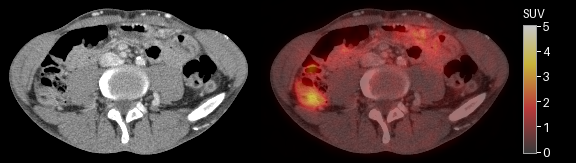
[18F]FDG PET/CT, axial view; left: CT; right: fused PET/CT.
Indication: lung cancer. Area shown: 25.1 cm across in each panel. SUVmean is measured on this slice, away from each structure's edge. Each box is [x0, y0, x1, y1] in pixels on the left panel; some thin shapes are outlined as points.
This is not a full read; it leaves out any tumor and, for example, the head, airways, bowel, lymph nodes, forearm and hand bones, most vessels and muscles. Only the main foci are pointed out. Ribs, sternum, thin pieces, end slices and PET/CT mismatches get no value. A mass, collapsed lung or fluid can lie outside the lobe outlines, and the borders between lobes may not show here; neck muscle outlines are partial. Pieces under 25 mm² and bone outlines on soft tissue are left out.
Level of the iliac crests.
The stomach with its contents is at [131, 24, 154, 37]. Left common iliac artery: [135, 56, 144, 65]. IVC at [101, 53, 120, 65]. Left paraspinal muscles [132, 115, 187, 151]: mean SUV 0.6. The right paraspinal muscles are at [63, 115, 117, 149], mean SUV 0.5. Left psoas muscle [149, 66, 182, 102]: mean SUV 0.6. Right psoas muscle [69, 64, 99, 103]: mean SUV 0.7. Left iliac bone: outline 222,93 224,95 221,102 210,112 197,119 189,119 189,115 194,110. Vertebrae (parts of two levels) at [100, 70, 116, 98] and [137, 103, 144, 111] and [108, 109, 128, 142] and [126, 109, 140, 122].